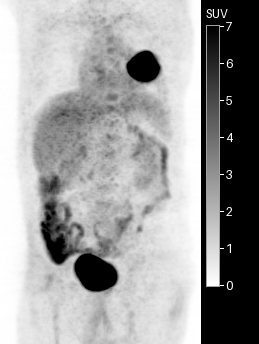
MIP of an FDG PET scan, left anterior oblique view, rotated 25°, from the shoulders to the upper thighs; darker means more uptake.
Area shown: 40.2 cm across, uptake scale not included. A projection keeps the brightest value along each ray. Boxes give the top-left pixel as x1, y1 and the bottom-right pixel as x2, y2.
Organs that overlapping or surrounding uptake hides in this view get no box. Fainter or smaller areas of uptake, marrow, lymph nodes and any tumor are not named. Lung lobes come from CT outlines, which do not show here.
The liver is at x1=27 y1=92 x2=122 y2=170, projected value about SUV 3.0. Spleen, x1=133 y1=94 x2=169 y2=138, projected value about SUV 2.2. Right kidney x1=43 y1=133 x2=88 y2=192: peak SUV 4.1 in this picture. The left kidney is at x1=122 y1=133 x2=161 y2=192, peak SUV 4.1 in this picture. The urinary bladder is at x1=58 y1=245 x2=119 y2=296, peak above SUV 7, the top of the scale.
Increased uptake in the left lung field, in or next to the left lower lobe covers x1=125 y1=50 x2=162 y2=84 (peak above SUV 7, the top of the scale). There is a focus of increased uptake in the chest, near the midline (peak SUV 4.5 in this picture), at x1=94 y1=64 x2=106 y2=80.
Further increased uptake at x1=40 y1=175 x2=62 y2=195, x1=160 y1=148 x2=168 y2=170, x1=98 y1=241 x2=109 y2=252, x1=118 y1=220 x2=125 y2=231 and x1=110 y1=287 x2=112 y2=288 (brightest of these: peak SUV 6.1 in this picture) lies outside the named organs, though on this projection it may overlap them. There is also increased uptake at x1=39 y1=196 x2=84 y2=264 on this projection (peak above SUV 7, the top of the scale).